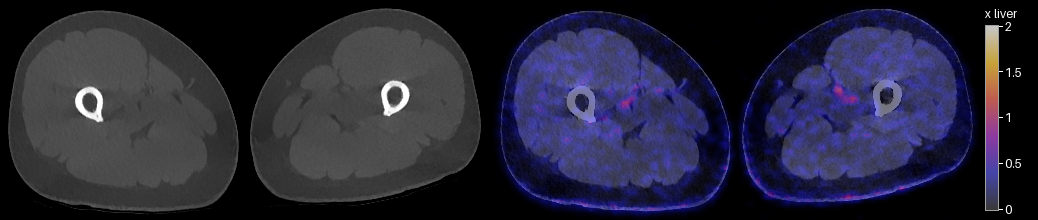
[18F]FDG PET/CT, transverse slice (bone window); left: CT; right: fused PET/CT.
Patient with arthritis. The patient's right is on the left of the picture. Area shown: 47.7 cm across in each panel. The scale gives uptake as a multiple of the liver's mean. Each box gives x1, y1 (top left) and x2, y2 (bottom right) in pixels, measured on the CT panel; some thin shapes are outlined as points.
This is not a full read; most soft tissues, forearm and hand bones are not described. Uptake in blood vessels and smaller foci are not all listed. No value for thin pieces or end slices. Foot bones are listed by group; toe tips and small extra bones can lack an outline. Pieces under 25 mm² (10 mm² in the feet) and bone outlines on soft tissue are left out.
The slice passes through the thighs.
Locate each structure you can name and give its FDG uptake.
[{"structure": "left femur", "location": "x1=380 y1=78 x2=410 y2=116", "uptake": "mean uptake 0.1 times the liver's"}, {"structure": "right femur", "location": "x1=73 y1=84 x2=103 y2=122", "uptake": "mean uptake 0.2 times the liver's"}]